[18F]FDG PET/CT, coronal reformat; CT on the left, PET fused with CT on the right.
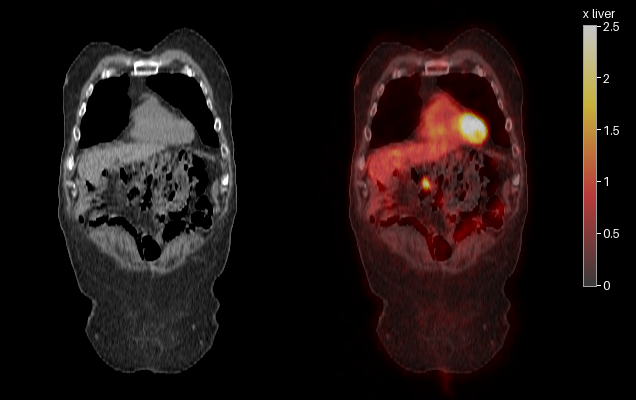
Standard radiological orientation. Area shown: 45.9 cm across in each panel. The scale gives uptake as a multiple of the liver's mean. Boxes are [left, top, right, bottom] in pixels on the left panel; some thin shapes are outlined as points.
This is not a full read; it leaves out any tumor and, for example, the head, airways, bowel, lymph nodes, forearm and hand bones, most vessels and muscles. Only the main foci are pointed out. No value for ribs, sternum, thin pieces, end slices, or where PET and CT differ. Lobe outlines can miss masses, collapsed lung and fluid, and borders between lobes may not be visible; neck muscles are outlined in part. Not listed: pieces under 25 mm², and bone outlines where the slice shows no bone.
The plane lies in the front part of the trunk.
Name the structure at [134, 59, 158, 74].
Sternum.
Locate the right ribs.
At [86, 84, 92, 96] and [79, 103, 85, 115] and [74, 128, 80, 140] and [67, 156, 72, 168].
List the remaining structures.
Right ventricle: [131, 97, 180, 143]; mean uptake 1.0 times the liver's
Left upper lobe: outline 154,75 183,75 184,78 193,78 197,86 200,87 200,93 206,108 210,112 211,127 217,137 217,146 212,146 211,143 204,143 195,119 191,115 187,115 186,111 182,111 178,105 173,105 172,102 165,99 158,90 154,90 153,86 149,86 147,83 148,78 153,78; mean uptake 0.2 times the liver's
Left ventricle: [185, 131, 188, 136]
Stomach: [165, 153, 170, 158]
Right upper lobe: [92, 75, 128, 99]; mean uptake 0.2 times the liver's
Liver: [78, 144, 163, 183]; mean uptake on this slice 0.9 times the whole liver's mean
Left ribs: [189, 72, 192, 74] and [201, 84, 206, 93] and [207, 100, 211, 108] and [214, 119, 219, 130] and [221, 144, 227, 155]
Right middle lobe: [81, 97, 129, 146]; mean uptake 0.1 times the liver's
Myocardium: [174, 119, 194, 143]; peak over 2.5 x liver, where the scale ends
There is also increased uptake at [133, 181, 136, 186] (peak uptake 2.2 times the liver's mean), outside the named organs.